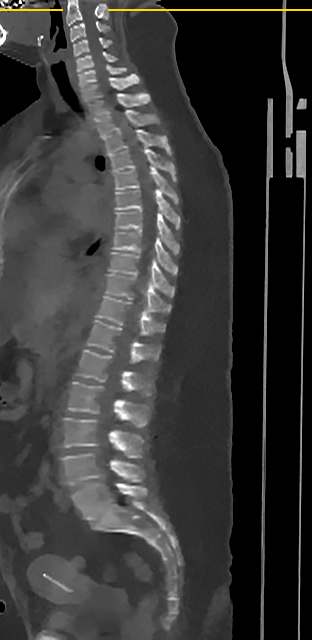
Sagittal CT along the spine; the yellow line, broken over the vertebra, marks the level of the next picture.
The slice is at C2.
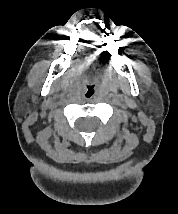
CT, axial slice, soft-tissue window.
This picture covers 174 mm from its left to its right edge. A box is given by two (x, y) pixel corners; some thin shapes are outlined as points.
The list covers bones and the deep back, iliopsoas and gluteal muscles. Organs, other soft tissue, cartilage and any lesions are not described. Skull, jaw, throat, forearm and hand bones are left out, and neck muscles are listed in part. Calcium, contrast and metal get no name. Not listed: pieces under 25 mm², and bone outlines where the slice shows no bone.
| Structure | Location |
|---|---|
| C2 vertebra | (64, 104)-(112, 146) |